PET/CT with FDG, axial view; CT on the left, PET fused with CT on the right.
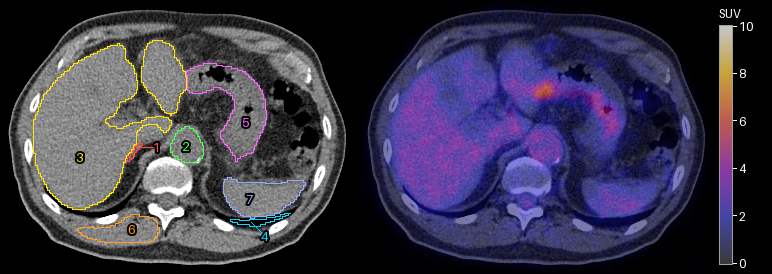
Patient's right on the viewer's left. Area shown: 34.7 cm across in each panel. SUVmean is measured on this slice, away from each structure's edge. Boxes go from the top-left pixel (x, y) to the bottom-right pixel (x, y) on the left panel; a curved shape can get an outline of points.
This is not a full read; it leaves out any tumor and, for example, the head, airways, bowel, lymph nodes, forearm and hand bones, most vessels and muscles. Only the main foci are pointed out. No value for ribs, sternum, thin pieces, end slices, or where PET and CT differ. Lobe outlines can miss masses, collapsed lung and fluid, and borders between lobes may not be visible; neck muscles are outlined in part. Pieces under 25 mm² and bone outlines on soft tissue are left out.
Lower chest and upper abdomen.
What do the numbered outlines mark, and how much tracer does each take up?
1: right adrenal
2: aorta, mean SUV 3.0, above the liver
3: liver, mean SUV 2.6
4: lower lobe of the left lung
5: stomach with its contents, mean SUV 2.2; in or next to it: SUV up to 6.2 here
6: right paraspinal muscles, mean SUV 1.0
7: spleen, mean SUV 2.3, similar to the liver
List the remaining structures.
Lower lobe of the right lung: (106, 203) to (123, 213)
IVC: (137, 125) to (163, 142); mean SUV 2.9, similar to the liver
Portal or splenic vein: (109, 119) to (133, 127)
Left paraspinal muscles: (169, 217) to (246, 249); mean SUV 1.0
Vertebrae (parts of two levels): (147, 157) to (183, 170) and (157, 185) to (189, 193) and (149, 206) to (183, 229)
Right ribs: (30, 94) to (39, 110) and (24, 139) to (31, 161) and (43, 194) to (59, 212) and (97, 214) to (117, 222)
Left ribs: (323, 116) to (330, 136) and (314, 165) to (325, 189) and (266, 220) to (286, 233) and (215, 220) to (233, 230)